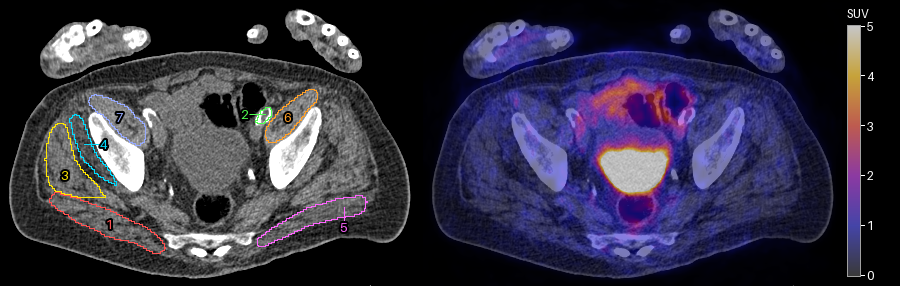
[18F]FDG PET/CT, transverse slice; CT on the left, PET fused with CT on the right.
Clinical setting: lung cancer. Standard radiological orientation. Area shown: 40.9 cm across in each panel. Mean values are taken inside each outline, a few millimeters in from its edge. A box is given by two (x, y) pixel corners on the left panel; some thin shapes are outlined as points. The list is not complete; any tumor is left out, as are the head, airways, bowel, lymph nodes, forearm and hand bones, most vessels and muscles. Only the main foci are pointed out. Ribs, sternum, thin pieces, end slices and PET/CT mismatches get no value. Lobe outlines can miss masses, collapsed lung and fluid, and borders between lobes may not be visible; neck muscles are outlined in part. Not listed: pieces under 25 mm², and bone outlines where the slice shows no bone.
The slice passes through the pelvis.
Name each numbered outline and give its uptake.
1: right gluteus maximus, mean SUV 0.5
2: left external iliac artery
3: right gluteus medius, mean SUV 0.5
4: right gluteus minimus, mean SUV 0.5
5: left gluteus maximus, mean SUV 0.5
6: left iliopsoas muscle, mean SUV 0.7
7: right iliopsoas muscle, mean SUV 0.8
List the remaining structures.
Bladder: (173, 127)-(248, 173); peak above the display maximum of SUV 5
Right iliac artery: (143, 107)-(157, 126)
Left external iliac vein: (251, 123)-(262, 140)
Right external iliac vein: (152, 121)-(165, 146); mean SUV 1.6
Left gluteus medius: (294, 114)-(365, 203); mean SUV 0.5
Left gluteus minimus: outline (329, 110) (334, 110) (341, 118) (336, 139) (316, 173) (302, 180) (303, 170) (322, 139) (323, 121); mean SUV 0.6
Left iliac bone: (269, 107)-(321, 188); mean SUV 0.8
Right iliac bone: (89, 112)-(144, 191); mean SUV 0.8
Sacrum: (165, 232)-(253, 256); mean SUV 0.9
Increased uptake in or close to the bladder lies at (177, 149)-(244, 192); peak above the display maximum of SUV 5.